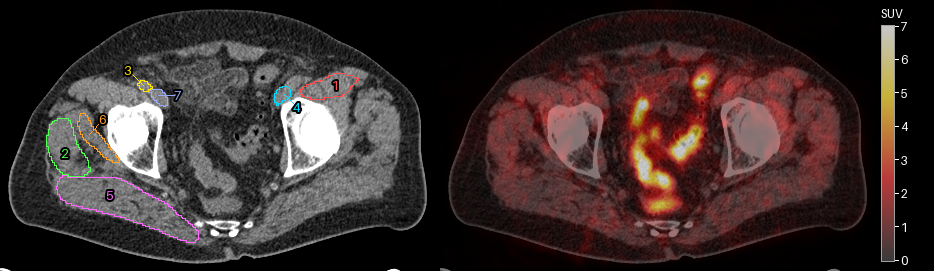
PET/CT with FDG, transverse slice; CT on the left, PET fused with CT on the right.
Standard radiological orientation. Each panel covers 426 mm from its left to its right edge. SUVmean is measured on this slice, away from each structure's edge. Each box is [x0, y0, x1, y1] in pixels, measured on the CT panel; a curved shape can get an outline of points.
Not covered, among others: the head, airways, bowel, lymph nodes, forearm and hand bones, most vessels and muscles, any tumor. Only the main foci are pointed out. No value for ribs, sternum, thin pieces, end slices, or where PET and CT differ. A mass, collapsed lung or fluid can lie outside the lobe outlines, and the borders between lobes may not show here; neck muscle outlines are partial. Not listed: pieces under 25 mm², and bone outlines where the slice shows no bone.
Pelvis.
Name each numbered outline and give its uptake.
1: left iliopsoas, SUVmean 1.2
2: right gluteus medius, SUVmean 1.1
3: right external iliac or femoral artery
4: left external iliac or femoral vein
5: right gluteus maximus, SUVmean 0.7
6: right gluteus minimus, SUVmean 1.0
7: right external iliac or femoral vein
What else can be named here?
Left external iliac or femoral artery: [286, 75, 304, 91]
Left gluteus maximus: [249, 163, 390, 239]; SUVmean 0.8
Left gluteus medius: [354, 104, 396, 166]; SUVmean 1.2
Left gluteus minimus: [340, 98, 372, 156]; SUVmean 1.0
Right iliopsoas: [86, 80, 147, 105]; SUVmean 1.1
Left ilium and acetabulum: [280, 97, 339, 176]; SUVmean 0.6
Right ilium and acetabulum: [108, 101, 162, 177]; SUVmean 0.7
Sacrum: [205, 221, 239, 236] and [243, 221, 252, 226] and [196, 221, 202, 226]
Left femur: [301, 111, 340, 146]; SUVmean 0.6
Further areas of uptake in the abdomen or pelvis: [194, 146, 229, 187], [231, 128, 259, 159], [194, 99, 207, 123], [254, 75, 267, 88] and [213, 201, 225, 208]; highest among them: peak above SUV 7, the top of the scale.